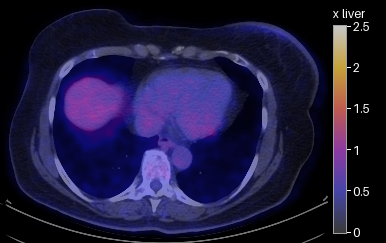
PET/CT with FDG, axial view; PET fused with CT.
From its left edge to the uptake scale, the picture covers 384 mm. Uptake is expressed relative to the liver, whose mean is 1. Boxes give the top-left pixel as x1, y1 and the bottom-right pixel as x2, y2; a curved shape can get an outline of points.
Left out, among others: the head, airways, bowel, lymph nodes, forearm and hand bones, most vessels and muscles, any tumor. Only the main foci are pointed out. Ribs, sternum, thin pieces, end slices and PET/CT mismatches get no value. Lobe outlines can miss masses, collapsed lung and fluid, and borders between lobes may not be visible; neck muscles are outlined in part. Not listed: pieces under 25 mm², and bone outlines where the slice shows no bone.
Lower chest and upper abdomen.
| Structure | Location | Uptake |
|---|---|---|
| liver | x1=66 y1=79 x2=120 y2=126 | here 0.9 times the whole liver's mean |
| left lower lobe | x1=177 y1=99 x2=260 y2=201 | mean uptake 0.2 times the liver's |
| right lower lobe | x1=54 y1=88 x2=157 y2=197 | mean uptake 0.3 times the liver's |
| right middle lobe | x1=60 y1=56 x2=131 y2=87 | mean uptake 0.3 times the liver's |
| left upper lobe | outline 217,58 230,60 248,70 257,79 262,90 260,98 247,99 249,90 229,77 215,59 | - |
| myocardium | outline 212,73 219,73 229,80 232,87 229,106 212,132 200,137 190,137 174,121 173,111 193,87 | mean uptake 0.6 times the liver's |
| right atrium | x1=133 y1=87 x2=167 y2=130 | mean uptake 0.7 times the liver's |
| left ventricle | x1=182 y1=79 x2=225 y2=128 | mean uptake 0.6 times the liver's |
| right ventricle | x1=148 y1=68 x2=211 y2=111 | mean uptake 0.6 times the liver's |
| aorta | x1=172 y1=146 x2=191 y2=169 | mean uptake 0.6 times the liver's |
| inferior vena cava | x1=135 y1=117 x2=161 y2=136 | - |
| left deep back muscles | x1=158 y1=199 x2=195 y2=218 | mean uptake 0.3 times the liver's |
| right deep back muscles | x1=110 y1=200 x2=150 y2=214 | mean uptake 0.3 times the liver's |
| vertebrae (parts of two levels) | x1=131 y1=151 x2=174 y2=200 and x1=151 y1=200 x2=158 y2=210 | mean uptake 0.6 times the liver's |
| right ribs | x1=59 y1=60 x2=72 y2=78 and x1=49 y1=98 x2=54 y2=123 and outline 56,159 78,191 90,201 80,197 65,182 57,168 and x1=108 y1=183 x2=135 y2=201 | - |
| left ribs | x1=257 y1=73 x2=267 y2=91 and x1=262 y1=108 x2=266 y2=129 and x1=231 y1=156 x2=257 y2=197 and x1=172 y1=186 x2=200 y2=205 | - |